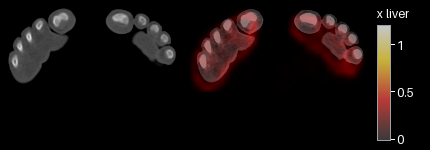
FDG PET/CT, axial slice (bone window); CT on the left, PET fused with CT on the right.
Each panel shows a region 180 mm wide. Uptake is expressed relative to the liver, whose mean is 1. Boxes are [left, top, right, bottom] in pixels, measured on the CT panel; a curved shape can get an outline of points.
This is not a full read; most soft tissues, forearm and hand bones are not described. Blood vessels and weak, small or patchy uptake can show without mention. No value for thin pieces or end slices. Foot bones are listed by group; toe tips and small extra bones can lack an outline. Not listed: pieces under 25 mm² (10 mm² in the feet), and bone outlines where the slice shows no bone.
The slice passes through the ankles or feet.
On this slice:
Left toe bones: [113, 13, 128, 24] and [151, 25, 158, 32] and [166, 50, 172, 58] and [139, 16, 145, 24] and [161, 35, 167, 42]
Right toe bones: [53, 12, 67, 26] and [12, 55, 17, 67] and [17, 42, 23, 54] and [26, 32, 31, 43] and [36, 21, 42, 30]